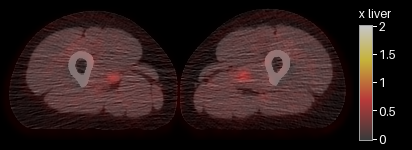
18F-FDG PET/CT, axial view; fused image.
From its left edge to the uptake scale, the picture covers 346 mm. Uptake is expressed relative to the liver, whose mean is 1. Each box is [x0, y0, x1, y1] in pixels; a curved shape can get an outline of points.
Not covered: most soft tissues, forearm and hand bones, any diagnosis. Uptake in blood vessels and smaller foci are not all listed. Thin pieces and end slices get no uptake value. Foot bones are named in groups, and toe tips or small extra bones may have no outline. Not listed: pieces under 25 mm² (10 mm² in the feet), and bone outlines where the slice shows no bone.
The slice passes through the thighs.
The left femur is at [264, 49, 289, 85], mean uptake 0.1 times the liver's. The right femur is at [68, 50, 93, 86], mean uptake 0.1 times the liver's.